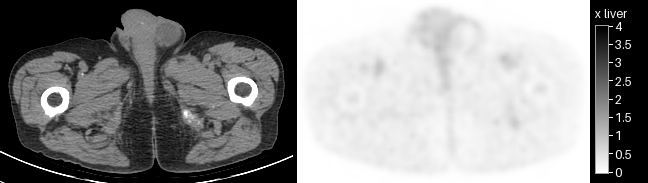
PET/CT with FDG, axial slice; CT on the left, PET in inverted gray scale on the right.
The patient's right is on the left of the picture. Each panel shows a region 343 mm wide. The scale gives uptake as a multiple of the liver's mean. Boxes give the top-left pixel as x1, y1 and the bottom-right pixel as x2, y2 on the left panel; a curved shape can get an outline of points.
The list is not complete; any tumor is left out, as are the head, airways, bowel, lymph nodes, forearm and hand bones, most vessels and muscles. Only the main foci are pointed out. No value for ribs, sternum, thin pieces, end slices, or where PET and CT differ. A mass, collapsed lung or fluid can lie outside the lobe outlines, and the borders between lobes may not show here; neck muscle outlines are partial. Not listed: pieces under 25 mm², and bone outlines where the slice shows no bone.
Upper thighs.
Left gluteus maximus, x1=190 y1=118 x2=258 y2=162, mean uptake 0.2 times the liver's. Right gluteus maximus x1=44 y1=128 x2=123 y2=164: mean uptake 0.3 times the liver's. The left ischium is at x1=183 y1=111 x2=190 y2=117. Left femur, x1=228 y1=77 x2=257 y2=106, mean uptake 0.3 times the liver's. Right femur, x1=41 y1=86 x2=69 y2=116, mean uptake 0.3 times the liver's.